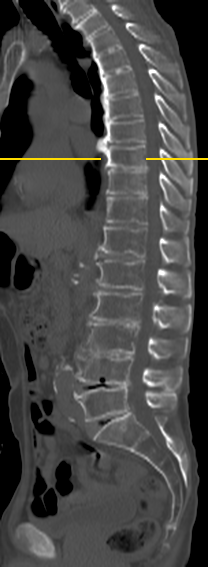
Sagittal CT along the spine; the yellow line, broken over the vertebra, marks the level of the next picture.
The slice is at T9.
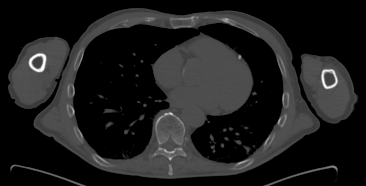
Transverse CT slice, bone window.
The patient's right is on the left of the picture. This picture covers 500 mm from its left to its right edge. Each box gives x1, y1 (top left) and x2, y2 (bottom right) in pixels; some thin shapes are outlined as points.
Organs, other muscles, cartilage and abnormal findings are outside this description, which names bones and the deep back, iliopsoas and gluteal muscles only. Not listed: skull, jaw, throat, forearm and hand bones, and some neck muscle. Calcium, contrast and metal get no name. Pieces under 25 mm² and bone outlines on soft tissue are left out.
[{"structure": "part of T8", "location": "x1=169 y1=164 x2=171 y2=174"}, {"structure": "T9", "location": "x1=156 y1=112 x2=184 y2=145 and x1=149 y1=148 x2=186 y2=159"}, {"structure": "left rib 4", "location": "x1=239 y1=24 x2=258 y2=36"}, {"structure": "left rib 5", "location": "x1=276 y1=56 x2=285 y2=77"}, {"structure": "left rib 6", "location": "x1=282 y1=93 x2=287 y2=107"}, {"structure": "left rib 7", "location": "x1=278 y1=115 x2=285 y2=126"}, {"structure": "left rib 8", "location": "x1=263 y1=134 x2=273 y2=150"}, {"structure": "left rib 9", "location": "x1=230 y1=159 x2=252 y2=169"}, {"structure": "right rib 4", "location": "x1=111 y1=19 x2=127 y2=28"}, {"structure": "right rib 5", "location": "x1=74 y1=49 x2=82 y2=70"}, {"structure": "right rib 6", "location": "x1=68 y1=84 x2=74 y2=96"}, {"structure": "right rib 7", "location": "x1=67 y1=105 x2=74 y2=116"}, {"structure": "right rib 8", "location": "x1=74 y1=127 x2=82 y2=142"}, {"structure": "right rib 9", "location": "x1=92 y1=154 x2=113 y2=165"}, {"structure": "sternum", "location": "x1=170 y1=17 x2=194 y2=27"}, {"structure": "left humerus", "location": "x1=321 y1=69 x2=337 y2=89"}, {"structure": "right humerus", "location": "x1=28 y1=53 x2=46 y2=72"}, {"structure": "left paraspinal muscles", "location": "x1=174 y1=158 x2=209 y2=171"}, {"structure": "right paraspinal muscles", "location": "x1=137 y1=157 x2=167 y2=170"}]